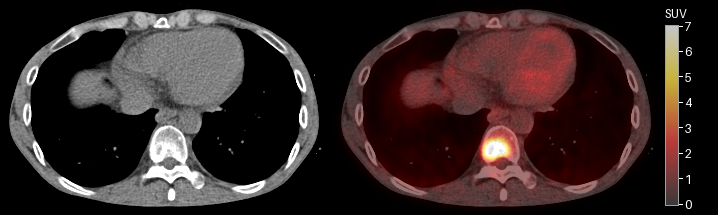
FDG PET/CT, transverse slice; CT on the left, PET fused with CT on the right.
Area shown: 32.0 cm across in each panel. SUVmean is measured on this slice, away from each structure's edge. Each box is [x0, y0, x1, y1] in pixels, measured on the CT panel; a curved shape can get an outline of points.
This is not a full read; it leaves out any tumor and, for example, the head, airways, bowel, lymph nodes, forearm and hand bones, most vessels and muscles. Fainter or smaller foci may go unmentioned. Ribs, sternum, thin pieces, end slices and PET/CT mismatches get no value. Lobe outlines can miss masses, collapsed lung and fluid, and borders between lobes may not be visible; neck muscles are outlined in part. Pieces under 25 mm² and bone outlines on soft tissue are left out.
Lower chest and upper abdomen.
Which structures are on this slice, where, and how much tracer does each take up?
Structures:
Liver: [75, 76, 98, 97]
Left lower lobe: [192, 64, 299, 183]; SUVmean about 0.6
Right lower lobe: [31, 64, 156, 186]; SUVmean about 0.6
Right middle lobe: [38, 29, 124, 74]; SUVmean about 0.4
Left upper lobe: [237, 30, 287, 78]; SUVmean about 0.3
Myocardium: outline 220,29 233,32 244,47 244,68 238,80 224,95 208,103 194,103 175,95 168,81 172,67 192,45; SUVmean about 1.4
Right atrium: [135, 67, 142, 74]
Left ventricle: [182, 35, 238, 94]; SUVmean about 1.7
Right ventricle: [132, 27, 213, 77]; SUVmean about 1.1
Aorta: [179, 110, 201, 134]; SUVmean about 1.1
Inferior vena cava: [120, 85, 151, 114]; SUVmean about 0.8
Left deep back muscles: [177, 181, 224, 203]; SUVmean about 0.7
Right deep back muscles: [115, 181, 165, 201]; SUVmean about 0.6
Sternum: [155, 18, 169, 27]
Vertebrae (parts of two levels): [150, 126, 186, 163] and [141, 166, 203, 188] and [169, 189, 174, 199]; SUVmean about 1.2 away from the focus
Right ribs: [52, 38, 65, 48] and [26, 67, 37, 84] and [23, 104, 30, 124] and [34, 142, 44, 164] and [60, 178, 93, 194]
Left ribs: [262, 35, 285, 52] and [294, 70, 305, 92] and [299, 107, 307, 128] and [285, 144, 298, 169] and [232, 181, 264, 192]
There is a focus of increased uptake in the spine (peak over SUV 7, where the scale ends), at [151, 138, 177, 161].